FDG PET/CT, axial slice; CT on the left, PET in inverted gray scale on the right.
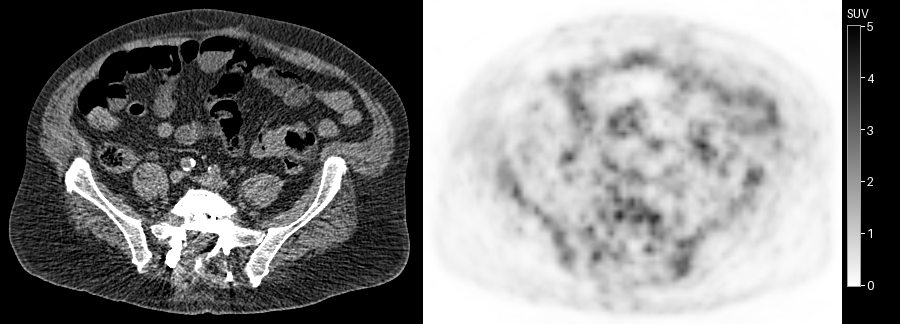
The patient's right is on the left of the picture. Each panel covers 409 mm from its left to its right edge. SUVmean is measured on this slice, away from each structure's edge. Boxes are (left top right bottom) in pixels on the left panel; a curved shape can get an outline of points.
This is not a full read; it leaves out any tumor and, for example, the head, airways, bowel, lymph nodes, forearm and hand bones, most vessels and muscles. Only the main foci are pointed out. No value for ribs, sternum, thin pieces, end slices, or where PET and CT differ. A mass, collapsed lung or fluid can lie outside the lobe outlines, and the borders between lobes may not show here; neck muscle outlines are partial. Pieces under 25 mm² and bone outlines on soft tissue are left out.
The slice passes through the pelvis.
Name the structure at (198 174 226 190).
Left iliac vein, SUVmean about 2.0.
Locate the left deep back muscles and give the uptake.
At (207 261 239 287); SUVmean about 0.8.
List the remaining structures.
Left common iliac artery: (207 164 220 174)
Right psoas: (133 163 166 199); SUVmean about 1.1
Vertebra: (172 191 229 216); SUVmean about 2.4
Left ilium: outline 329,155 342,158 345,166 340,175 339,190 319,213 285,238 269,260 268,271 254,287 244,268 250,255 263,242 270,228 288,226 314,203 320,191 324,161; SUVmean about 2.2
Right gluteus medius: (66 197 128 253); SUVmean about 0.6
Left gluteus medius: (275 183 354 267); SUVmean about 0.6
Left iliacus: outline 318,169 320,185 313,203 296,219 280,225 270,223 270,218 303,193; SUVmean about 1.1
Right common iliac vein: (169 171 182 183)
Right iliacus: outline 98,181 102,181 113,192 125,198 131,204 134,213 126,213 113,205 101,193; SUVmean about 0.8
Right iliac artery: (181 157 194 170)
Right ilium: outline 78,155 83,155 88,163 92,180 100,193 123,214 139,220 146,247 151,252 142,273 132,262 129,243 117,224 77,191 67,190 66,172; SUVmean about 2.0
Right deep back muscles: (158 254 194 287); SUVmean about 1.0
Left psoas: (240 174 280 205); SUVmean about 1.2
Sacrum: (150 215 263 259); SUVmean about 1.9